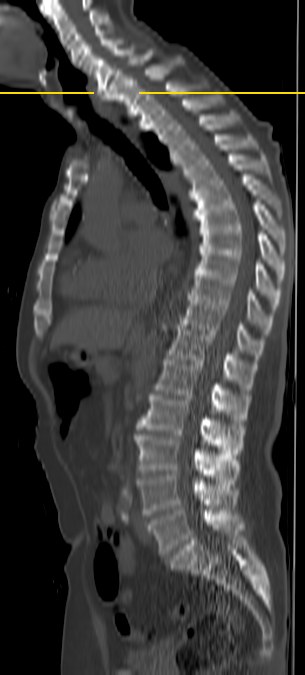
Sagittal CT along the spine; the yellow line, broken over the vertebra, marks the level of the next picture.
The line runs through the body of C6.
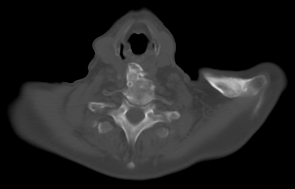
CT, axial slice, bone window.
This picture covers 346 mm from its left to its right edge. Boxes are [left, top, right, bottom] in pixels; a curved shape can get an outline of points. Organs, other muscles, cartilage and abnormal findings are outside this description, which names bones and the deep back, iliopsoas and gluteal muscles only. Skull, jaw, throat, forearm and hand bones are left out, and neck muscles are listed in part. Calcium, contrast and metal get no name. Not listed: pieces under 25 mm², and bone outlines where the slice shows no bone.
[{"structure": "C6", "location": "[127, 65, 151, 84]"}, {"structure": "part of C7", "location": "[121, 82, 155, 104]"}, {"structure": "part of T1", "location": "outline 125,101 131,105 125,113 131,124 137,124 144,118 143,107 148,105 153,105 156,113 168,112 170,121 155,122 143,129 133,144 129,144 122,127 106,113 104,107 109,105 112,109 117,109"}, {"structure": "part of T2", "location": "[98, 122, 110, 132] and [158, 129, 167, 137] and [128, 163, 133, 167]"}, {"structure": "left rib 1", "location": "[169, 111, 179, 118]"}, {"structure": "right rib 1", "location": "[88, 102, 107, 111]"}, {"structure": "left clavicle", "location": "[207, 76, 258, 96]"}, {"structure": "left paraspinal muscles", "location": "[138, 128, 161, 156]"}, {"structure": "right paraspinal muscles", "location": "[100, 125, 123, 154]"}]